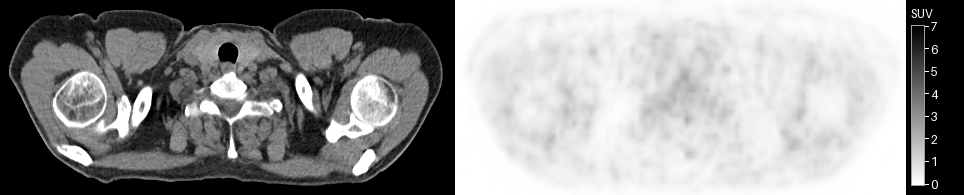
FDG PET/CT, axial slice; CT on the left, PET in inverted gray scale on the right.
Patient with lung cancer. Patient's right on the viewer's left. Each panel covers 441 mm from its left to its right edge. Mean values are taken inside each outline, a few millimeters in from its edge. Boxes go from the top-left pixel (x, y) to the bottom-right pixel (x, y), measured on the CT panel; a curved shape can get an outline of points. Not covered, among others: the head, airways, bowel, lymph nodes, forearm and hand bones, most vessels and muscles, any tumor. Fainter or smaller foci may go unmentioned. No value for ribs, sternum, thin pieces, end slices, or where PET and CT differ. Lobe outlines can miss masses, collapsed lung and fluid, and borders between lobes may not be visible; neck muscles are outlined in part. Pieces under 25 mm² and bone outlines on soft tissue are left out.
Level of the thoracic inlet.
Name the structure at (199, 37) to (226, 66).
Right thyroid lobe, SUVmean 1.2.
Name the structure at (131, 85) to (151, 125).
Right clavicle, SUVmean 0.8.
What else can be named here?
Vertebrae (parts of two levels): (210, 74) to (246, 97) and (186, 101) to (218, 116) and (229, 101) to (272, 123) and (207, 109) to (217, 113) and (229, 140) to (235, 157); SUVmean 1.7
Left deep back muscles: (238, 120) to (265, 153); SUVmean 0.8
Right humerus: (53, 71) to (106, 127); SUVmean 0.6
Left scapula: (326, 111) to (373, 142) and (353, 149) to (374, 175); SUVmean 0.8
Right scapula: (88, 97) to (130, 138) and (58, 145) to (92, 165); SUVmean 0.8
Right deep back muscles: (190, 117) to (220, 150); SUVmean 0.9
Left rib: (269, 100) to (282, 110)
Left clavicle: (295, 73) to (311, 107); SUVmean 0.7
Left humerus: (351, 76) to (396, 127); SUVmean 0.4
Left thyroid lobe: (227, 38) to (258, 70); SUVmean 1.3